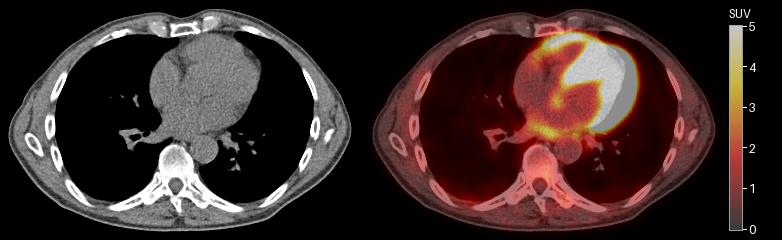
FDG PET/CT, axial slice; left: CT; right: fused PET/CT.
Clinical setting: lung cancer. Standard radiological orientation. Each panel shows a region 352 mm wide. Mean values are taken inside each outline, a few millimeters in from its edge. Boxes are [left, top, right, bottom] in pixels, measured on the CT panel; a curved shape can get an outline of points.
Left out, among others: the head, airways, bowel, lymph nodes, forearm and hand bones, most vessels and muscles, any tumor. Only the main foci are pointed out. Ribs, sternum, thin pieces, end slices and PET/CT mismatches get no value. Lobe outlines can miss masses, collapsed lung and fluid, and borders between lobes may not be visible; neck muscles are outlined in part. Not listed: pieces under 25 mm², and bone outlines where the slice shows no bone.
Thoracic level.
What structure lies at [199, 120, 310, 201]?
Left lower lobe, SUVmean about 0.5.
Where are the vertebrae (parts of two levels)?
Outline 187,154 192,160 189,184 203,196 206,206 198,206 189,196 179,195 184,182 178,176 167,180 170,193 162,193 152,203 145,203 162,184 161,165 167,170 183,167 and [171, 197, 180, 210].
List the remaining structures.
Left scapula: [325, 130, 332, 141]
Sternum: [170, 22, 200, 36]
Aorta: [191, 136, 218, 164]; SUVmean about 1.1
Left ventricle: [201, 73, 249, 112]; SUVmean about 2.7
Myocardium: outline 244,57 255,63 260,71 260,87 246,112 231,118 231,111 239,106 250,87 250,76 239,72 214,79 205,74 228,60; over SUV 5, where the scale ends
Right ventricle: [176, 34, 244, 73]; SUVmean about 4.0
Left atrium: [164, 99, 229, 133]; SUVmean about 1.7
Left ribs: [248, 26, 260, 33] and [304, 71, 317, 99] and [310, 117, 318, 139] and [299, 150, 310, 172] and outline 195,174 207,190 240,209 227,210 210,203 193,183 and [261, 185, 286, 206]
Right atrium: [147, 59, 181, 106]; SUVmean about 1.1
Right lower lobe: [56, 114, 167, 199]; SUVmean about 0.6
Right deep back muscles: [134, 200, 172, 219]; SUVmean about 0.7
Right ribs: [96, 31, 119, 44] and [51, 74, 66, 99] and [45, 116, 55, 139] and [51, 147, 61, 170] and outline 155,174 159,177 158,184 140,203 126,209 111,207 140,193 151,183 and [67, 180, 92, 206]
Right scapula: [25, 134, 42, 155]
Left upper lobe: outline 236,33 252,34 277,43 294,59 312,97 310,122 262,119 276,90 273,62 261,47 236,38; SUVmean about 0.5
Left deep back muscles: [182, 202, 223, 221]; SUVmean about 0.9
Right middle lobe: [56, 36, 177, 126]; SUVmean about 0.4